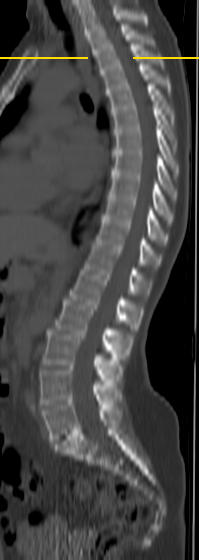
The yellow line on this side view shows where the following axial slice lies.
Level: T3.
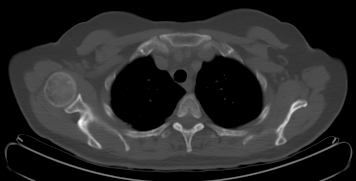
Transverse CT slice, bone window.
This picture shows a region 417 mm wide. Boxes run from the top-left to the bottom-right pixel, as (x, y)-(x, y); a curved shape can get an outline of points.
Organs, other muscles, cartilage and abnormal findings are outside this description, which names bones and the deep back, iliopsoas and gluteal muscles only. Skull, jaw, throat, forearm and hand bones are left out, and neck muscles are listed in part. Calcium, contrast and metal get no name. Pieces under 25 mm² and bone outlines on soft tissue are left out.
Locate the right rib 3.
At (104, 104)-(113, 118).
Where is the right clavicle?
At (156, 41)-(168, 52).
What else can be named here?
Left rib 1: (228, 52)-(243, 62)
Right humerus: (44, 71)-(77, 108)
Part of T4: (162, 130)-(169, 136)
Right rib 1: (131, 51)-(141, 60)
Left paraspinal muscles: (193, 132)-(217, 150)
Sternum: (161, 33)-(207, 46)
Right scapula: outline (77, 94) (92, 105) (104, 121) (121, 133) (128, 145) (127, 149) (122, 140) (94, 123) (89, 129) (100, 147) (88, 143) (77, 126) (79, 115) (63, 108)
Left scapula: outline (297, 99) (304, 99) (306, 105) (291, 115) (284, 131) (286, 140) (283, 143) (275, 143) (274, 132) (244, 141) (253, 132) (275, 128)
Left rib 4: (213, 126)-(244, 135)
Right rib 4: outline (167, 123) (162, 131) (155, 135) (136, 137) (127, 135) (127, 131) (151, 131)
Right paraspinal muscles: (159, 132)-(184, 150)
T3: (177, 95)-(200, 117) and outline (173, 125) (185, 130) (189, 130) (195, 126) (203, 126) (191, 136) (189, 151) (187, 151) (186, 141) (182, 133) (174, 128)
Right rib 2: (105, 74)-(114, 90)
Left rib 3: (258, 106)-(269, 122)
Left rib 2: (256, 72)-(266, 90)
Left clavicle: (203, 41)-(213, 48)